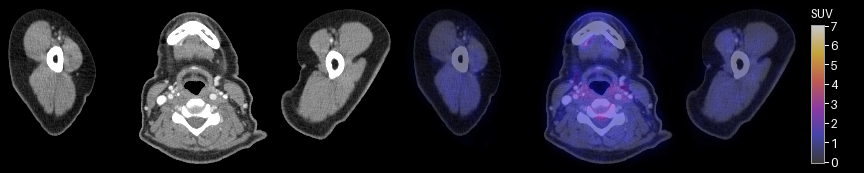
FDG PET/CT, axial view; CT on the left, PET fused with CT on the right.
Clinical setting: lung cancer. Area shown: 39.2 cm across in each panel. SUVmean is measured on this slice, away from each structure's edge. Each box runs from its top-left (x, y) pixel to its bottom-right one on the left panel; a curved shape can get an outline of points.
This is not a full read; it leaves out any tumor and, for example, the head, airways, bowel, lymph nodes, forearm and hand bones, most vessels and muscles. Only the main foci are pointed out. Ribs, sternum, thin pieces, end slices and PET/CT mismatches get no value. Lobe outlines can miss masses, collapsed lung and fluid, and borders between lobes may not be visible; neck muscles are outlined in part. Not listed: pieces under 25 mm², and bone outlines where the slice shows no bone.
Level of the middle cervical spine.
[{"structure": "left deep back muscles (part)", "location": "(208, 134) to (213, 139)"}, {"structure": "left humerus", "location": "(326, 50) to (343, 78)", "uptake": "SUVmean about 0.5"}, {"structure": "right humerus", "location": "(47, 46) to (62, 71)", "uptake": "SUVmean about 0.4"}, {"structure": "cervical vertebrae (parts of two levels)", "location": "(186, 98) to (204, 107) and outline (208, 105) (210, 106) (208, 114) (217, 112) (219, 121) (216, 124) (206, 125) (199, 133) (194, 133) (182, 122) (175, 122) (172, 119) (172, 114) (176, 112) (191, 128) (201, 128) (208, 121) (208, 114) (202, 116) (202, 112) and (182, 108) to (188, 116)"}]